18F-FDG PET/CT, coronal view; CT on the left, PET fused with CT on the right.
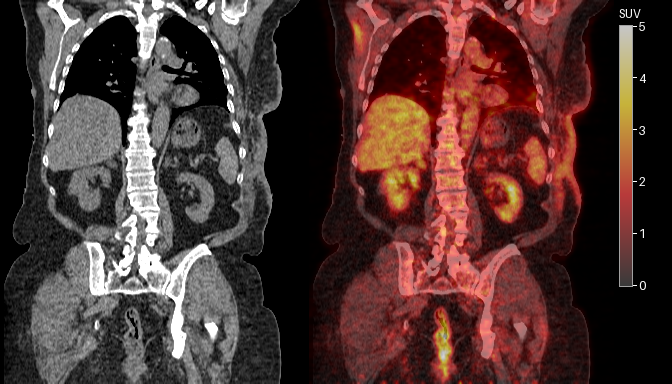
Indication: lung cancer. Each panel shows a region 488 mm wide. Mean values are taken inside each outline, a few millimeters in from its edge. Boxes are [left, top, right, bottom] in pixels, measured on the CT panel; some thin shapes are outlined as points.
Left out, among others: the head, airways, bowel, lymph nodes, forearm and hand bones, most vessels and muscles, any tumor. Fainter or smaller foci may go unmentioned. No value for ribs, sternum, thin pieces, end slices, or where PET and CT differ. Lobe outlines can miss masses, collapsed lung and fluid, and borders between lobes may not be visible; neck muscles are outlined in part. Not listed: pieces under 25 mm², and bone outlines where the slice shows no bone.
The plane lies in the middle of the trunk.
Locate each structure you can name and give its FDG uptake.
The left adrenal gland is at [164, 155, 177, 166]. Right adrenal gland at [109, 155, 112, 160] and [115, 152, 118, 156]. The left kidney is at [176, 172, 213, 222], SUVmean 2.8, similar to the liver. Right kidney [68, 167, 109, 211]: SUVmean 2.8, similar to the liver. Liver, [49, 96, 121, 171], SUVmean 2.8. Left lower lobe at outline 201,97 210,99 215,104 200,104 199,106 193,106 189,110 182,111 173,118 170,125 171,112 173,109 195,105 and [224, 107, 227, 110]. The right lower lobe is at [60, 64, 134, 141], SUVmean 0.9, well below the liver. The left upper lobe is at [160, 17, 227, 108], SUVmean 0.9, well below the liver. Right upper lobe, [70, 17, 135, 68], SUVmean 0.7, well below the liver. The spleen is at [214, 137, 238, 183], SUVmean 2.4, similar to the liver. Stomach [171, 118, 200, 147]: SUVmean 1.4, below the liver. The myocardium is at [180, 88, 195, 102]. Left atrium: [154, 82, 158, 89]. Aorta [152, 103, 169, 147] and [156, 39, 170, 57]: SUVmean 2.2, below the liver. Portal and splenic vein: [210, 155, 217, 160] and [201, 154, 203, 158]. The pulmonary artery is at [166, 54, 179, 66], SUVmean 2.2, below the liver. Right deep back muscles at [131, 0, 135, 1]. Left gluteus maximus, [224, 309, 234, 342] and [209, 365, 223, 383], SUVmean 1.0. Right gluteus maximus [34, 272, 85, 383]: SUVmean 0.7. The left gluteus medius is at [188, 255, 229, 317], SUVmean 0.9. Right gluteus medius [65, 244, 88, 295]: SUVmean 0.9. Left psoas, [159, 189, 170, 246], SUVmean 0.9. Left iliacus: [173, 255, 179, 261]. Right psoas at [117, 184, 123, 218]. Left ilium and ischium, outline 199,244 205,244 210,254 203,254 192,261 184,275 183,295 179,305 179,314 182,317 180,331 184,333 184,342 179,357 173,357 171,355 174,346 173,335 171,334 171,318 176,308 176,302 165,292 170,282 171,272 178,267 178,262, SUVmean 1.6. The right ilium is at [84, 242, 104, 295], SUVmean 1.6. The right hip bone is at [95, 322, 97, 327]. Sacrum, [105, 260, 169, 293], SUVmean 1.6. Left clavicle at [195, 0, 206, 8]. Left femur: [205, 320, 216, 340]. Left humerus [221, 0, 247, 21]: SUVmean 1.2. Left scapula: [221, 13, 236, 23] and [208, 4, 214, 14]. Right scapula outline 49,0 62,0 61,5 65,14 70,19 76,19 75,23 72,23 67,28 62,37 58,63 55,67 55,81 53,89 49,87 49,82 54,66 56,65 61,37 63,35 63,32 65,31 65,24 63,23 56,9 48,5: SUVmean 1.2. Vertebrae (parts of 15 levels) [152, 0, 159, 1] and [126, 2, 131, 5] and [152, 2, 165, 8] and [133, 4, 142, 10] and [137, 11, 156, 27] and [140, 28, 155, 42] and [140, 41, 153, 55] and [140, 54, 148, 59] and [133, 107, 146, 119] and [130, 120, 147, 136] and [127, 139, 150, 151] and [126, 154, 152, 169] and [127, 170, 156, 190] and [129, 191, 158, 209] and [142, 212, 156, 231] and [122, 215, 135, 226] and [124, 227, 136, 248] and [115, 232, 119, 239] and [146, 234, 155, 244] and [122, 245, 133, 267] and [138, 245, 158, 265]: SUVmean 2.1. Right ribs at [99, 11, 134, 21] and [135, 24, 137, 31] and [84, 28, 92, 36] and [72, 43, 79, 51] and [65, 56, 71, 63] and [63, 67, 67, 76] and [58, 81, 64, 93] and [53, 99, 58, 111] and [49, 124, 52, 136] and [43, 155, 47, 166] and [49, 187, 53, 194]. The left ribs are at [167, 4, 184, 16] and [157, 13, 161, 20] and [198, 26, 205, 33] and [211, 41, 217, 48] and [218, 56, 223, 65] and [223, 69, 228, 80] and [227, 84, 231, 93] and [227, 101, 233, 111] and [232, 120, 238, 132] and [239, 148, 244, 156] and [237, 172, 241, 183].
Increased uptake in or close to the left kidney lies at [198, 185, 204, 196]; peak SUV 4.8 in this picture. On PET there is increased uptake at [79, 180, 84, 183] and [102, 178, 105, 181], in or next to the right kidney (highest among them: peak SUV 4.3 in this picture).
There is increased uptake outside the named organs at [131, 348, 139, 361] and [129, 333, 137, 342] (brightest of these: peak above SUV 5, the top of the scale).